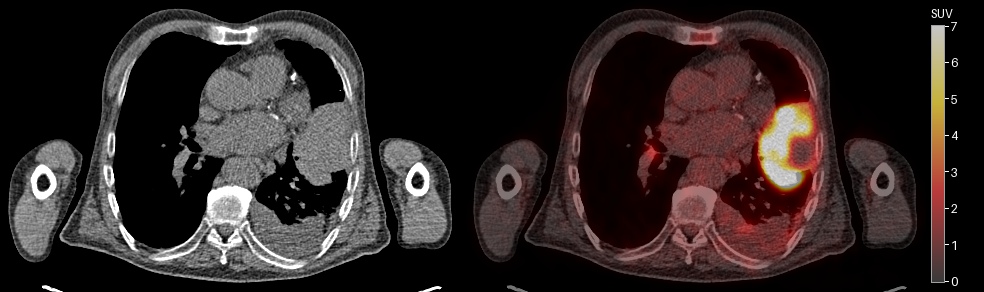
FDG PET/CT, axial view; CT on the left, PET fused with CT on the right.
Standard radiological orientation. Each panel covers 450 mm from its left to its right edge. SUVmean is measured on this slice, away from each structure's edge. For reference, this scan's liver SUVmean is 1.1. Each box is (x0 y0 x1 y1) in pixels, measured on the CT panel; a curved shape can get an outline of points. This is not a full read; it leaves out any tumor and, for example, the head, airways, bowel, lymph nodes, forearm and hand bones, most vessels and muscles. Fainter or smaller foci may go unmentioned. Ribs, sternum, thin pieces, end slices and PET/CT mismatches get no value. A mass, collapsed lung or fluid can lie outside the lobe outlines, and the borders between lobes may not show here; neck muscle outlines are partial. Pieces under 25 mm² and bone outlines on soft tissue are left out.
Thoracic level.
On this slice:
Lower lobe of the left lung: (254 152 346 256); mean SUV 0.9, below the liver
Lower lobe of the right lung: (115 156 222 248); mean SUV 0.3, well below the liver
Middle lobe of the right lung: (113 92 199 177); mean SUV 0.2, well below the liver
Upper lobe of the left lung: (277 39 343 103); mean SUV 0.4, well below the liver
Upper lobe of the right lung: (124 33 239 99); mean SUV 0.2, well below the liver
Heart muscle: (278 89 309 123); mean SUV 0.7, below the liver
Left atrium: (214 113 282 152); mean SUV 1.0, similar to the liver
Right ventricle: (247 55 286 91); mean SUV 0.8, below the liver
Aorta: (206 70 251 108) and (221 158 260 188); mean SUV 1.0, similar to the liver
Left paraspinal muscles: (229 249 262 268); mean SUV 0.6
Right paraspinal muscles: (190 246 217 262); mean SUV 0.6
Left humerus: (406 163 429 196); mean SUV 0.3
Right humerus: (31 165 55 200); mean SUV 0.3
Sternum: (216 27 252 44)
Vertebrae (parts of three levels): (207 229 220 240) and (229 230 240 242) and (209 240 237 252) and (221 255 225 263)
Right ribs: (119 68 130 104) and (107 133 114 155) and (104 165 113 185) and (109 193 118 216) and outline 204,218 208,227 192,249 168,259 154,257 187,242 and (120 226 135 248)
Left ribs: (335 62 350 100) and (351 133 357 160) and (347 171 357 190) and (340 197 351 219) and outline 245,223 261,246 300,265 286,267 259,255 242,232 241,228 and (318 228 337 255)
An area of increased uptake lies in the chest, left of the midline, next to the lower lobe of the left lung, covering (292 101 349 191); peak above the display maximum of SUV 7.